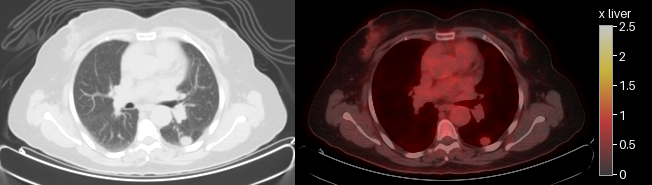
[18F]FDG PET/CT, transverse slice (lung window); left: CT; right: fused PET/CT.
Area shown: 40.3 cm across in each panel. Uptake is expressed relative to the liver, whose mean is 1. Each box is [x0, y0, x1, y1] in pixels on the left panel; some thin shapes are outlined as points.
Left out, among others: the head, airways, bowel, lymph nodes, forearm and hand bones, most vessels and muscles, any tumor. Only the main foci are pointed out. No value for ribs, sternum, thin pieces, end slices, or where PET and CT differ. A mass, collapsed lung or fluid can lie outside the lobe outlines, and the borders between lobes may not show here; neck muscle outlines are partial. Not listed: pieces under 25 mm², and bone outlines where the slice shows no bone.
Chest.
| Structure | Location | Uptake |
|---|---|---|
| left lower lobe | [161, 119, 203, 145] | mean uptake 0.3 times the liver's |
| right lower lobe | [83, 109, 138, 151] | mean uptake 0.3 times the liver's |
| right middle lobe | [74, 40, 128, 107] | - |
| left upper lobe | [176, 42, 219, 130] | mean uptake 0.3 times the liver's |
| right upper lobe | [73, 84, 113, 122] and [75, 48, 94, 78] | - |
| right atrium | [122, 52, 135, 70] | - |
| aorta | [130, 60, 154, 78] and [151, 106, 170, 126] | mean uptake 0.7 times the liver's |
| main pulmonary artery | [136, 43, 175, 69] | mean uptake 0.7 times the liver's |
| pulmonary artery | [116, 88, 142, 105] and [177, 109, 183, 117] | - |
| left deep back muscles | [151, 149, 170, 159] | - |
| right deep back muscles | [127, 150, 145, 161] | - |
| left scapula | [206, 116, 244, 149] | - |
| right scapula | [44, 113, 81, 144] | - |
| sternum | [136, 32, 156, 40] | - |
| vertebra | [138, 120, 157, 139] and [131, 143, 159, 152] | mean uptake 0.8 times the liver's |
| right ribs | [70, 93, 78, 122] and [83, 134, 94, 148] and [105, 152, 123, 157] | - |
| left ribs | [188, 39, 208, 60] and [220, 90, 223, 109] and [209, 121, 217, 133] and [185, 140, 203, 151] | - |